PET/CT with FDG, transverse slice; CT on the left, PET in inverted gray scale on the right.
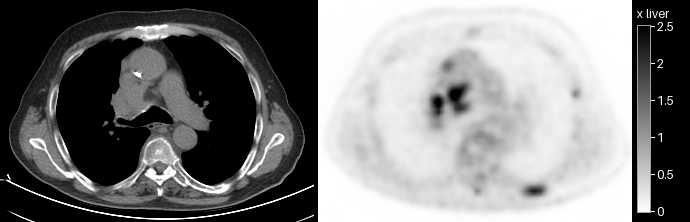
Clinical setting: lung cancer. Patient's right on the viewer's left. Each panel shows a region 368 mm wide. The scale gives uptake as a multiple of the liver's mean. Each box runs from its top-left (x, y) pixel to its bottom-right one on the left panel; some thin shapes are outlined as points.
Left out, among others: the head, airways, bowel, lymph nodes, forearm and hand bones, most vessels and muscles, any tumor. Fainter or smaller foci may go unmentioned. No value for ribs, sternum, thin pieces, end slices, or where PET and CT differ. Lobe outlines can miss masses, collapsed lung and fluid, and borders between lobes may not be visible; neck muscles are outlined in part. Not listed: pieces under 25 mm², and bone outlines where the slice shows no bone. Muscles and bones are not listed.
Thoracic level.
Anatomy and uptake:
- Left lower lobe: (183, 132) to (247, 184); mean uptake 0.2 times the liver's
- Right lower lobe: (91, 128) to (149, 184); mean uptake 0.3 times the liver's
- Left upper lobe: (165, 36) to (255, 149); mean uptake 0.2 times the liver's
- Right upper lobe: (56, 39) to (140, 177); mean uptake 0.2 times the liver's
- Aorta: (130, 48) to (164, 79) and (173, 124) to (197, 149); mean uptake 0.7 times the liver's
- Pulmonary artery: (161, 74) to (205, 127); mean uptake 0.7 times the liver's
A focus of increased uptake lies in the chest, right of the midline, at (113, 83) to (149, 117); peak above 2.5 times the liver's mean, the top of the scale. A focus of increased uptake lies at the edge of a left rib, at (208, 189) to (225, 194); peak uptake 2.2 times the liver's mean.